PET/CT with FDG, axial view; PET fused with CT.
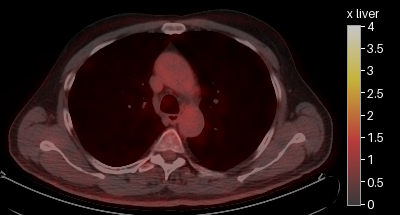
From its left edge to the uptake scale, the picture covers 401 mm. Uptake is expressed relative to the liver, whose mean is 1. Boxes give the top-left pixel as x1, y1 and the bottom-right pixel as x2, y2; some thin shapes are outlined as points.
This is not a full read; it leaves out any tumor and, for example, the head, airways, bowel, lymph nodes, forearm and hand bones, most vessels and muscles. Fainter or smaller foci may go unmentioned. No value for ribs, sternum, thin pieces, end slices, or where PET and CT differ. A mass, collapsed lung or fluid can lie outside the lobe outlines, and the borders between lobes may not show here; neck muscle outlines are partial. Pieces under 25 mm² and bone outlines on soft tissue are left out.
The slice passes through the chest.
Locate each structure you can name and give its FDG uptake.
Outlined structures:
Left lower lobe: x1=188 y1=129 x2=261 y2=169; mean uptake 0.3 times the liver's
Right lower lobe: x1=94 y1=146 x2=147 y2=165
Left upper lobe: x1=171 y1=32 x2=275 y2=152; mean uptake 0.2 times the liver's
Right upper lobe: x1=69 y1=34 x2=169 y2=155; mean uptake 0.2 times the liver's
Aorta: x1=156 y1=53 x2=193 y2=96 and x1=179 y1=105 x2=204 y2=137; mean uptake 0.8 times the liver's
Left deep back muscles: x1=171 y1=169 x2=200 y2=187; mean uptake 0.4 times the liver's
Right deep back muscles: x1=134 y1=167 x2=163 y2=186; mean uptake 0.4 times the liver's
Left scapula: outline 298,133 303,135 304,139 302,141 291,143 276,160 247,175 242,180 238,179 239,176 272,161 294,135
Right scapula: outline 45,140 54,144 74,165 89,173 101,173 104,177 102,178 78,169 71,165 56,150 42,149 40,144
Sternum: x1=161 y1=23 x2=185 y2=34
Vertebrae (parts of two levels): x1=155 y1=129 x2=182 y2=152 and x1=154 y1=155 x2=162 y2=160 and outline 152,158 163,161 166,164 173,164 181,160 184,162 171,171 166,178 164,169 159,164 153,162 151,160 and x1=139 y1=164 x2=152 y2=171; mean uptake 0.7 times the liver's
Right ribs: x1=90 y1=42 x2=110 y2=55 and x1=64 y1=74 x2=73 y2=89 and x1=64 y1=111 x2=72 y2=133 and outline 152,152 151,156 136,170 123,173 101,170 92,161 94,159 110,167 122,167 144,159
Left ribs: x1=238 y1=40 x2=256 y2=51 and x1=271 y1=76 x2=280 y2=100 and x1=254 y1=130 x2=272 y2=158 and x1=200 y1=169 x2=210 y2=174